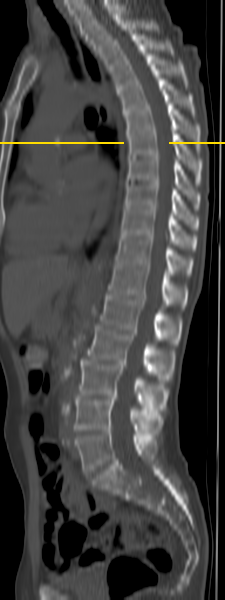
The yellow line on this side view shows where the following axial slice lies.
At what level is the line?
Level: T7.
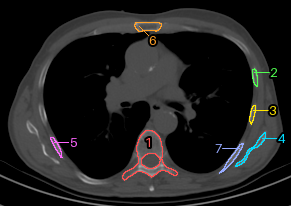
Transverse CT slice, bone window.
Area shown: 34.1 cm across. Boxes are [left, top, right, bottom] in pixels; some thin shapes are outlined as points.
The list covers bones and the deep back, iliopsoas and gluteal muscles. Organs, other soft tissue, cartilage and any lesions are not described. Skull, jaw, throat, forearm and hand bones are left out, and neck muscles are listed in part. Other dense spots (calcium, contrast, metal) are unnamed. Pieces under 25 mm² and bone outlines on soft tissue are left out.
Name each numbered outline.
1: T7 vertebra
2: left 5th rib
3: left 6th rib
4: left scapula
5: right 6th rib
6: sternum
7: left 7th rib
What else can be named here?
Left 4th rib: [227, 36, 248, 53]
Right 4th rib: [38, 62, 49, 87]
Right 5th rib: [39, 105, 46, 125]
Right 7th rib: [77, 173, 106, 184]
Right scapula: [26, 121, 58, 163]
Left deep back muscles: [156, 174, 180, 186]
Right deep back muscles: [123, 174, 147, 188]